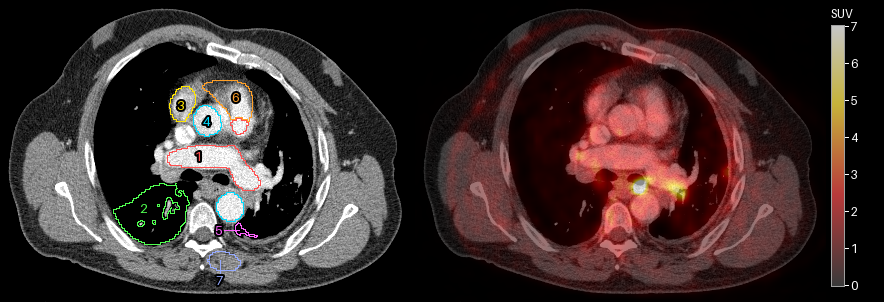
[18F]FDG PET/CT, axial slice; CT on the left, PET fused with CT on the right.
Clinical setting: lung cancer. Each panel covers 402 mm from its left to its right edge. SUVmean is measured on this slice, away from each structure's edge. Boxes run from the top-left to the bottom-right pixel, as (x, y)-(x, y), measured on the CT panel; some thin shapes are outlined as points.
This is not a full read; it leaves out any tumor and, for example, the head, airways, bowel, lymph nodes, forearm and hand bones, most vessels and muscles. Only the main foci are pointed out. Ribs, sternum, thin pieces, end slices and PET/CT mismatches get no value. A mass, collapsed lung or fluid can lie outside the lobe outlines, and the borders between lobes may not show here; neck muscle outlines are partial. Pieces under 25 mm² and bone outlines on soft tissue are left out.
Chest.
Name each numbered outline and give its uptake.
1: pulmonary artery, SUVmean about 2.3
2: right lower lobe, SUVmean about 0.6
3: right atrium, SUVmean about 2.0
4: aorta, SUVmean about 2.2
5: left lower lobe
6: right ventricle, SUVmean about 1.5
7: left deep back muscles, SUVmean about 0.9
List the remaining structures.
Right middle lobe: outline (181, 63) (197, 68) (175, 78) (166, 92) (166, 105) (164, 105) (161, 97) (162, 85) (172, 73) (173, 68)
Left upper lobe: (239, 71)-(312, 238); SUVmean about 0.8
Right upper lobe: (95, 43)-(214, 208); SUVmean about 0.5
Right deep back muscles: (164, 249)-(197, 270); SUVmean about 1.0
Left scapula: outline (349, 204) (354, 205) (357, 210) (340, 223) (335, 233) (319, 246) (300, 254) (302, 250) (322, 242) (334, 230) (345, 207)
Right scapula: outline (60, 182) (64, 182) (67, 186) (76, 217) (100, 240) (76, 221) (69, 200) (55, 188) (56, 184)
Sternum: (207, 42)-(240, 62)
Vertebra: (190, 203)-(217, 231) and (186, 242)-(221, 256); SUVmean about 2.4
Right ribs: (109, 49)-(140, 79) and (85, 143)-(94, 184) and outline (105, 217) (114, 223) (128, 237) (129, 241) (140, 250) (130, 250) (122, 245) (110, 230)
Left ribs: (276, 75)-(298, 97) and (318, 128)-(328, 170) and (316, 177)-(329, 207) and outline (310, 219) (312, 219) (311, 227) (303, 235) (303, 238) (286, 253) (273, 256) (283, 251) (290, 237)
Focal uptake in the chest, left of the midline, next to the pulmonary artery and the aorta, at (211, 176)-(236, 194): peak over SUV 7, where the scale ends. Focal uptake in the chest, left of the midline, next to the pulmonary artery and the left upper lobe, at (251, 181)-(272, 200): peak SUV 5.8 in this picture.